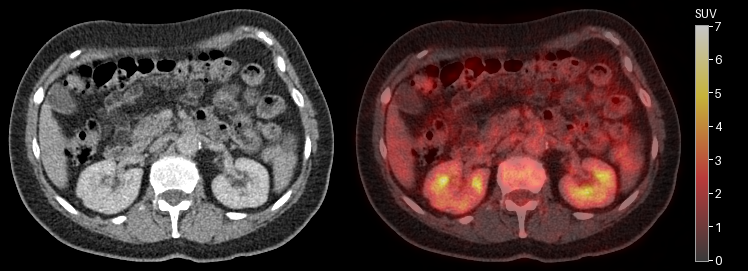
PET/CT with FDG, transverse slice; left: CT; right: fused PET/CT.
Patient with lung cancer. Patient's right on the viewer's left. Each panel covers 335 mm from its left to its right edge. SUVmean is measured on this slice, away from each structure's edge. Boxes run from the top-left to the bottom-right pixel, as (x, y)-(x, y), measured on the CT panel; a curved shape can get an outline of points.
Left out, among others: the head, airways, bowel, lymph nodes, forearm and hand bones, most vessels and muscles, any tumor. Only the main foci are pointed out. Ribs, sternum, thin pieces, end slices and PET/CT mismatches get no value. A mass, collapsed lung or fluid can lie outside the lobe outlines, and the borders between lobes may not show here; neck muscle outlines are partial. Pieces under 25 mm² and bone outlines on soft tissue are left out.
Abdominal level.
The gallbladder is at (48, 85)-(75, 113), SUVmean about 0.9. Left kidney (211, 157)-(269, 207): SUVmean about 3.3. Right kidney, (76, 160)-(142, 213), SUVmean about 3.1. Liver, (39, 102)-(67, 187), SUVmean about 1.8. The pancreas is at (131, 115)-(169, 142), SUVmean about 1.5. The spleen is at (274, 149)-(293, 191). Aorta (177, 132)-(199, 154): SUVmean about 2.1. Inferior vena cava at (150, 137)-(167, 151). Left deep back muscles, (180, 209)-(242, 241), SUVmean about 0.6. Right deep back muscles (110, 212)-(169, 239): SUVmean about 0.5. Left psoas at (197, 183)-(202, 194). Right psoas at (146, 188)-(152, 194). Vertebra (150, 158)-(198, 191) and outline (159, 202) (165, 202) (170, 206) (189, 202) (187, 208) (180, 208) (176, 215) (178, 236) (173, 236) (173, 220) (170, 211) (162, 210): SUVmean about 2.7. Right ribs at (34, 88)-(42, 101) and (33, 138)-(38, 156) and (56, 195)-(75, 213) and (113, 217)-(124, 222). The left ribs are at (279, 57)-(284, 70) and (293, 89)-(302, 105) and (305, 137)-(310, 156) and (273, 191)-(290, 208) and (228, 212)-(245, 218).
Increased uptake in or close to the left kidney lies at (228, 187)-(246, 197) and (248, 172)-(261, 183); highest among them: peak SUV 5.6 in this picture. Increased uptake in or close to the right kidney lies at (90, 176)-(101, 188) and (125, 178)-(133, 190); brightest of these: peak SUV 6.1 in this picture.